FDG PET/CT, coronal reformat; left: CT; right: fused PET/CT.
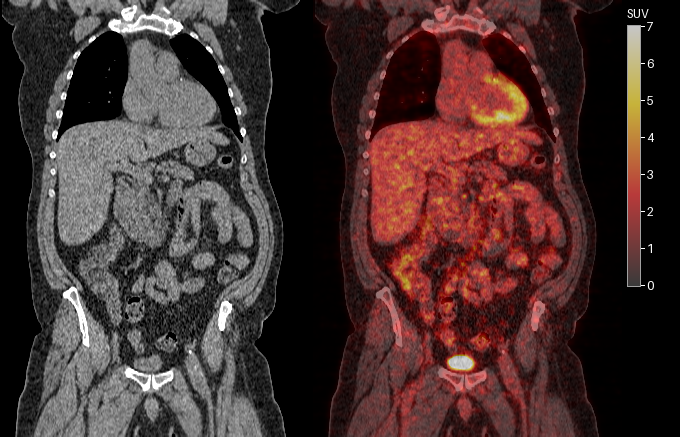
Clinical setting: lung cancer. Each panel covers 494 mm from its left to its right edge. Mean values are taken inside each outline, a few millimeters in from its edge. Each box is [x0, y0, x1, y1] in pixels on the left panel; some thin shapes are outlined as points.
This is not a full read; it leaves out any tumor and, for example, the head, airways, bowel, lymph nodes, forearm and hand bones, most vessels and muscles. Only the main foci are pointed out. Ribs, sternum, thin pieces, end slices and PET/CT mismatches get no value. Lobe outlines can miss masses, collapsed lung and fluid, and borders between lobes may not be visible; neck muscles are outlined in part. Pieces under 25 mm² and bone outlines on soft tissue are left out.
The plane lies in the middle of the trunk.
The urinary bladder is at [133, 354, 161, 370], peak above SUV 7, the top of the scale. Liver, [56, 120, 203, 245], SUVmean 2.6. Right lower lobe, outline 89,113 118,113 111,119 84,121 65,128 57,140 63,116, SUVmean 0.5. Right middle lobe, [63, 79, 126, 115], SUVmean 0.6. Left upper lobe outline 178,36 189,36 195,39 210,54 225,84 229,104 234,111 236,128 241,140 231,128 225,125 219,105 211,92 188,72 176,51 173,50 169,41: SUVmean 0.6. The right upper lobe is at [68, 32, 126, 91], SUVmean 0.6. Pancreas, [129, 180, 153, 226] and [157, 161, 193, 179], SUVmean 2.1. Stomach [183, 139, 215, 166]: SUVmean 2.6. Myocardium outline 176,79 190,79 203,84 215,99 215,104 217,105 217,112 213,119 201,127 190,128 169,127 161,123 157,112 157,101 168,116 179,122 201,122 211,112 209,99 198,87 183,85 176,91 169,91 166,87 167,84 169,81 175,81: SUVmean 3.5. The right atrium is at [122, 79, 154, 123], SUVmean 1.8. Left ventricle, [157, 86, 210, 121], SUVmean 3.2. Aorta, [130, 41, 161, 97], SUVmean 2.0. Left external iliac or femoral artery: outline 188,349 193,351 201,366 205,379 204,383 197,374. Right external iliac artery at [110, 332, 116, 344]. Left external iliac or femoral vein [185, 356, 199, 383]: SUVmean 1.5. Right external iliac or femoral vein: [112, 343, 119, 363]. Portal and splenic vein, outline 124,156 128,158 129,164 133,167 140,167 144,171 148,171 153,181 146,183 128,172 110,170 108,168 108,165 112,163 119,163 and [159, 174, 168, 181], SUVmean 2.4. Main pulmonary artery [155, 53, 177, 82]: SUVmean 2.0. The right gluteus medius is at [52, 309, 67, 342], SUVmean 1.3. The left gluteus minimus is at [226, 319, 228, 322]. Right gluteus minimus [68, 302, 78, 342]: SUVmean 0.9. Left iliopsoas [202, 309, 223, 368]: SUVmean 0.9. Right iliopsoas, [76, 308, 109, 387], SUVmean 1.1. The left ilium is at [219, 300, 231, 329], SUVmean 1.6. Left pubic bone [152, 369, 172, 389]: SUVmean 2.0. The right ilium is at outline 70,287 76,289 79,305 84,315 88,338 87,346 82,342 82,330 80,329 77,309 67,297 63,297 63,293, SUVmean 1.4. Right pubic bone, [126, 368, 149, 391], SUVmean 1.7. Left clavicle: [165, 9, 167, 14]. Right clavicle, [121, 6, 135, 22], SUVmean 1.7. Sternum: [130, 15, 167, 33]. Right ribs at [108, 21, 119, 31] and [89, 38, 95, 42] and [73, 51, 79, 57] and [68, 71, 72, 78] and [61, 94, 65, 98] and [56, 111, 61, 117] and [52, 131, 56, 138] and [49, 152, 54, 158] and [51, 169, 54, 173] and [49, 189, 51, 196]. Left ribs: [174, 23, 181, 33] and [190, 32, 196, 38] and [205, 47, 211, 53] and [218, 66, 223, 74] and [228, 88, 231, 97] and [235, 107, 240, 113] and [240, 128, 245, 136] and [242, 156, 246, 162].
There is also increased uptake at [88, 278, 96, 288] and [83, 272, 87, 275] (highest among them: peak SUV 5.0 in this picture), outside the named organs. Uptake is also increased at [90, 255, 98, 260] (peak SUV 4.6 in this picture).